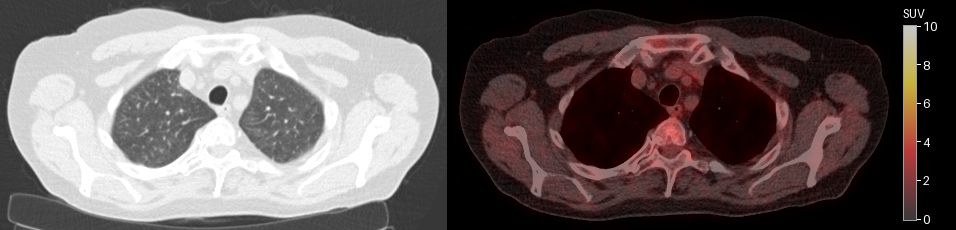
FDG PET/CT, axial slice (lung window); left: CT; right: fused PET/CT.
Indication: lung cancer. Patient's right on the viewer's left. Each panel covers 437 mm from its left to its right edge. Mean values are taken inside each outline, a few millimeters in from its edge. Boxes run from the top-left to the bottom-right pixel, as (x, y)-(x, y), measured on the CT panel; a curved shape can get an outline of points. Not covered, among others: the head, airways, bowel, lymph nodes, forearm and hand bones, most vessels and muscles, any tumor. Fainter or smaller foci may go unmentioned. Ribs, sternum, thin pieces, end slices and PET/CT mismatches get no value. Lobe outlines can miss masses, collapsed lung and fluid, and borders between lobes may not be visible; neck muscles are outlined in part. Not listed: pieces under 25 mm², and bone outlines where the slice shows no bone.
Thoracic level.
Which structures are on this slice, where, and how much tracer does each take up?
[{"structure": "left upper lobe", "location": "(238, 68)-(324, 162)", "uptake": "SUVmean about 0.6"}, {"structure": "right upper lobe", "location": "(111, 68)-(216, 167)", "uptake": "SUVmean about 0.6"}, {"structure": "left deep back muscles", "location": "(226, 168)-(256, 192)", "uptake": "SUVmean about 0.8"}, {"structure": "right deep back muscles", "location": "(178, 170)-(213, 192)", "uptake": "SUVmean about 0.8"}, {"structure": "left clavicle", "location": "(240, 45)-(264, 64)", "uptake": "SUVmean about 1.5"}, {"structure": "right clavicle", "location": "(189, 52)-(200, 64)"}, {"structure": "left scapula", "location": "outline (377, 116) (389, 118) (389, 127) (371, 142) (372, 156) (361, 185) (356, 184) (359, 169) (353, 162) (331, 166) (313, 178) (322, 169) (354, 151) (366, 128)", "uptake": "SUVmean about 1.1"}, {"structure": "right scapula", "location": "outline (66, 125) (73, 129) (79, 154) (94, 173) (105, 178) (111, 170) (120, 170) (133, 194) (121, 186) (115, 174) (111, 181) (89, 180) (88, 195) (81, 191) (82, 173) (71, 144) (54, 132) (55, 127)", "uptake": "SUVmean about 0.9"}, {"structure": "sternum", "location": "(189, 34)-(256, 53)"}, {"structure": "vertebrae (parts of two levels)", "location": "(202, 117)-(234, 145) and outline (234, 150) (242, 161) (235, 162) (234, 166) (225, 171) (219, 193) (214, 195) (217, 174) (209, 163) (212, 157) (222, 159) (228, 153) (233, 156) and (182, 150)-(211, 175) and (235, 160)-(256, 170)", "uptake": "SUVmean about 2.6"}, {"structure": "right ribs", "location": "(158, 51)-(179, 67) and (108, 91)-(122, 113) and (100, 130)-(111, 149) and outline (197, 137) (202, 144) (200, 151) (176, 172) (138, 178) (118, 164) (130, 163) (151, 170) (164, 168) (188, 151)"}, {"structure": "left ribs", "location": "(271, 50)-(298, 79) and (325, 102)-(336, 127) and (299, 145)-(328, 169) and (257, 160)-(277, 172)"}]